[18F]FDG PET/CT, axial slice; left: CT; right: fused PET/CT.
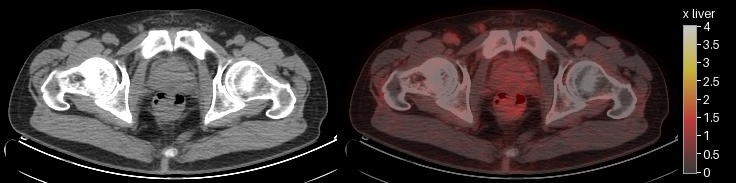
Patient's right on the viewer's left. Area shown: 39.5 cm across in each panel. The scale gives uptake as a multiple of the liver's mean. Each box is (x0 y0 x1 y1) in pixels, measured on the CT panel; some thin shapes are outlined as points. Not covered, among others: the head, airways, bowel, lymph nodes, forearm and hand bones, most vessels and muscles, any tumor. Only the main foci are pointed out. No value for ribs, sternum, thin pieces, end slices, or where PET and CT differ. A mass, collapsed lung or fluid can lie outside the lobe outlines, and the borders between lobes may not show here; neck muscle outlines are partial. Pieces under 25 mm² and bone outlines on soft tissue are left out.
The slice passes through the pelvis.
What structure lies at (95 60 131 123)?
Right pelvic bone around the acetabulum, about 0.4 x liver.
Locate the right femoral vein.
At (111 36 118 44).
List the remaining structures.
Left iliopsoas muscle: (239 42 268 65); about 0.3 x liver
Left femur: (225 60 295 118); about 0.1 x liver
Left pelvic bone around the acetabulum: (205 60 244 123); about 0.3 x liver
Right femur: (41 57 116 109); about 0.3 x liver
Coccyx or lowest sacrum: (165 149 174 155)
Right iliopsoas muscle: (76 39 103 53); about 0.3 x liver
Left gluteus maximus: (185 119 301 160); about 0.2 x liver
Left femoral artery: (234 35 244 44)
Right femoral artery: (102 34 111 42)
Right pubis: (140 31 170 58); about 0.5 x liver
Right gluteus maximus: (36 111 149 160); about 0.3 x liver
Left femoral vein: (226 40 233 45)
Left pubis: (174 31 211 58); about 0.5 x liver